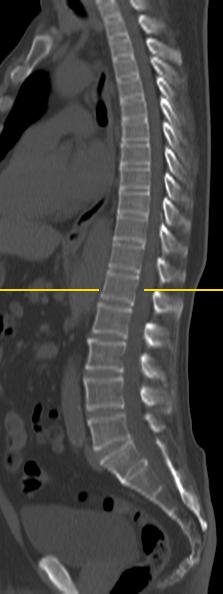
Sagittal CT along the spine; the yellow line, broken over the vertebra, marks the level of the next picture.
The line runs through the body of L1.
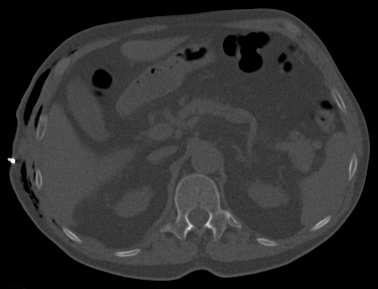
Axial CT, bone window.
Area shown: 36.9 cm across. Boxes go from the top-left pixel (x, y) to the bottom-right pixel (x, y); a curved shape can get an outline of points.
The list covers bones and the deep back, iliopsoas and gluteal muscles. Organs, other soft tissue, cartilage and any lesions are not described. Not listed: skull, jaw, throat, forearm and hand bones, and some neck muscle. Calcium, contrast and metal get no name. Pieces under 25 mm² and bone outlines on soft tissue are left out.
| Structure | Location |
|---|---|
| L1 vertebra | (168, 174) to (226, 239) |
| left 9th rib | (332, 88) to (344, 112) |
| left 10th rib | (349, 154) to (357, 179) |
| left 11th rib | (310, 216) to (331, 230) |
| left 12th rib | (258, 239) to (277, 245) |
| right 9th rib | (36, 117) to (46, 138) |
| right 10th rib | (36, 169) to (41, 187) |
| right 11th rib | (62, 226) to (80, 241) |
| right 12th rib | (115, 250) to (138, 256) |
| left deep back muscles | (207, 231) to (263, 259) |
| right deep back muscles | (142, 237) to (195, 261) |